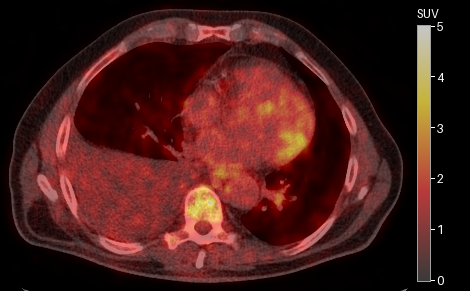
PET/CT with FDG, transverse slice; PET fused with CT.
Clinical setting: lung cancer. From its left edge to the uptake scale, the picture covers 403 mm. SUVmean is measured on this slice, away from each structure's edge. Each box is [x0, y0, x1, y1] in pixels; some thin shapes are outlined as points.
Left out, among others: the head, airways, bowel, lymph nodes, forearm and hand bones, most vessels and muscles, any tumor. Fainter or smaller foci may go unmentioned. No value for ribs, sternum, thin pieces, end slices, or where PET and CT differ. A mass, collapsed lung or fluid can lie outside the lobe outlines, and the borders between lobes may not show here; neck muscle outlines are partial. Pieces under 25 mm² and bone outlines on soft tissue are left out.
Chest.
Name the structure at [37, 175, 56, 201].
Right scapula.
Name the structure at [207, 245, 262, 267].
Left paraspinal muscles, mean SUV 1.1.
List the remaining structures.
Left ribs: [296, 53, 327, 84] and [342, 108, 355, 135] and [345, 159, 356, 192] and outline 331,219 332,221 323,235 308,245 306,249 292,255 283,252 299,245
Left atrium: [197, 126, 270, 170]; mean SUV 1.5
Heart muscle: outline 287,89 295,89 309,102 313,132 298,155 286,161 274,161 271,153 289,146 302,132 304,116 295,102 287,102 273,110 262,110 253,104 253,100; mean SUV 2.5
Right paraspinal muscles: [151, 243, 196, 265]; mean SUV 1.0
Left scapula: [357, 187, 366, 199]
Aorta: [225, 174, 258, 210]; mean SUV 1.6
Vertebrae (parts of two levels): [167, 188, 238, 249] and [196, 250, 204, 267]; mean SUV 2.9
Right ventricle: [227, 62, 293, 101]; mean SUV 1.4
Upper lobe of the left lung: outline 283,51 303,63 326,86 343,117 349,136 349,152 325,152 300,158 310,148 316,133 316,105 304,76 288,61; mean SUV 0.5
Left ventricle: [243, 103, 303, 152]; mean SUV 1.9
Sternum: [193, 26, 231, 40]
Right ribs: outline 113,49 116,53 120,52 116,53 115,58 97,72 87,84 77,88 88,71 103,57 112,53 and [56, 120, 69, 156] and [60, 176, 78, 218] and [100, 239, 144, 253]
Right atrium: [185, 77, 226, 128]; mean SUV 1.5